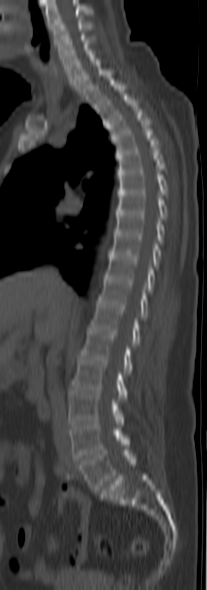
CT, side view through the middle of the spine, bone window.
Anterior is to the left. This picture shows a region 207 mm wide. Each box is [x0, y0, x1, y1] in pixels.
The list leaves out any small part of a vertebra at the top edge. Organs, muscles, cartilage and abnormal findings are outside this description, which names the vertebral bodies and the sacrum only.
C2 at [46, 0, 61, 19] (only partly shown). C3 at [54, 25, 68, 41]. The C4 vertebra is at [58, 40, 73, 54]. C5 at [63, 55, 77, 66]. The C6 vertebra is at [68, 65, 82, 81]. C7: [77, 78, 90, 94]. T1 at [89, 90, 103, 104]. T2: [101, 104, 115, 120]. The T3 vertebra is at [111, 120, 128, 136]. The T4 vertebra is at [117, 135, 136, 154]. T5: [119, 155, 141, 174]. T6 at [120, 175, 144, 194]. T7: [118, 195, 144, 214]. The T8 vertebra is at [117, 215, 143, 234]. The T9 vertebra is at [112, 240, 139, 259]. The T10 vertebra is at [106, 260, 133, 280]. The T11 vertebra is at [99, 285, 130, 304]. T12: [95, 310, 121, 331]. The L1 vertebra is at [84, 334, 112, 359]. The L2 vertebra is at [75, 365, 102, 389]. The L3 vertebra is at [69, 395, 97, 420]. L4: [70, 425, 101, 455]. L5 at [82, 455, 112, 486]. Sacrum and coccyx: [101, 475, 176, 574].